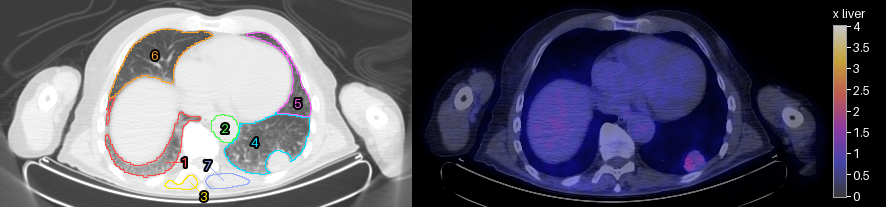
18F-FDG PET/CT, transverse slice (lung window); left: CT; right: fused PET/CT.
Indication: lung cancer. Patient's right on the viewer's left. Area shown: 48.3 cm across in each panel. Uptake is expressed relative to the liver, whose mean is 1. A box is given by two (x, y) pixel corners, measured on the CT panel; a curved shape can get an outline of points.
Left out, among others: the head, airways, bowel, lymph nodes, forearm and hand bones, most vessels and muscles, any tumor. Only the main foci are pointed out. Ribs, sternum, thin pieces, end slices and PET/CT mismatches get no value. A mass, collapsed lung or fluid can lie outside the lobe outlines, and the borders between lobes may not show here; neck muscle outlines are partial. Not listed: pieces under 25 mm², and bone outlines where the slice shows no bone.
Lower chest and upper abdomen.
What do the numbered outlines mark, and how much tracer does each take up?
1: right lower lobe
2: aorta, mean uptake 0.8 times the liver's
3: right deep back muscles
4: left lower lobe, mean uptake 0.4 times the liver's
5: left upper lobe, mean uptake 0.3 times the liver's
6: right middle lobe, mean uptake 0.3 times the liver's
7: left deep back muscles, mean uptake 0.4 times the liver's
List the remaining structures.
Liver: (111, 80)-(174, 160); here 0.9 times the whole liver's mean
Myocardium: outline (262, 49) (274, 50) (284, 58) (289, 70) (289, 84) (282, 100) (272, 110) (249, 118) (236, 110) (224, 85) (246, 57)
Right atrium: (175, 58)-(220, 103); mean uptake 0.8 times the liver's
Left ventricle: (233, 55)-(282, 110); mean uptake 0.7 times the liver's
Right ventricle: (200, 38)-(263, 85); mean uptake 0.7 times the liver's
Inferior vena cava: (183, 100)-(199, 109)
Left humerus: (367, 108)-(387, 127); mean uptake 0.2 times the liver's
Right humerus: (39, 87)-(56, 109); mean uptake 0.2 times the liver's
Sternum: (196, 18)-(223, 31)
Vertebrae (parts of two levels): (184, 126)-(217, 159) and (176, 166)-(217, 182) and (199, 186)-(203, 191)
Right ribs: (116, 42)-(131, 70) and (100, 94)-(107, 111) and (97, 118)-(103, 132) and (98, 141)-(105, 152) and (109, 165)-(123, 179) and (144, 177)-(163, 184)
Left ribs: (275, 36)-(292, 55) and (301, 75)-(308, 90) and (312, 97)-(318, 110) and (311, 120)-(315, 132) and (304, 143)-(311, 156) and (265, 171)-(285, 182)
There is a focus of increased uptake in the chest, left of the midline, next to the left lower lobe (peak uptake 1.5 times the liver's mean), at (270, 157)-(274, 169).